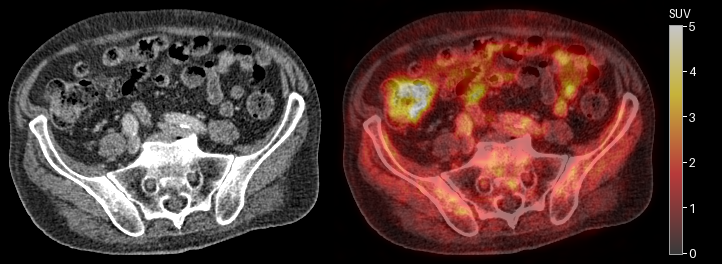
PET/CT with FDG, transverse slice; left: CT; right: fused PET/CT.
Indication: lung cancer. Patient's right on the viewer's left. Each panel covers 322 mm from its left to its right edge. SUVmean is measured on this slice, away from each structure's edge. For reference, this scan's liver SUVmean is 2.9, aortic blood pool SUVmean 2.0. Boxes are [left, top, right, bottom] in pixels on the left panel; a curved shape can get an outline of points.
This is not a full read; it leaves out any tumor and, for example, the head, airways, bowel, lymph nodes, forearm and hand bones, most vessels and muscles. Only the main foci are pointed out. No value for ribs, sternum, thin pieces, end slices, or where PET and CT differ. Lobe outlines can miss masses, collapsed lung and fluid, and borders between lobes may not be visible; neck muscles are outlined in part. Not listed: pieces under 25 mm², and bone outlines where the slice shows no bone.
The slice passes through the pelvis.
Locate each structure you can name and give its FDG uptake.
Structures:
Left iliac artery: [164, 112, 206, 131]; mean SUV 2.1, below the liver
Right iliac artery: [122, 112, 137, 135]; mean SUV 2.4, below the liver
Left iliac vein: [158, 122, 174, 128]
Right iliac vein: [127, 136, 140, 153]
Left paraspinal muscles: [187, 214, 214, 233]; mean SUV 1.1
Right paraspinal muscles: [147, 219, 172, 239]; mean SUV 1.1
Left gluteus maximus: [245, 182, 284, 216]; mean SUV 0.9
Right gluteus maximus: [56, 203, 121, 242]; mean SUV 0.9
Left gluteus medius: outline 301,122 306,123 306,133 286,170 258,192 250,192 248,188 259,168 292,136; mean SUV 1.7
Right gluteus medius: outline 28,157 97,200 101,206 100,215 85,212 36,184 28,175; mean SUV 1.4
Right gluteus minimus: [34, 142, 46, 165]
Left psoas muscle: [207, 120, 237, 142]; mean SUV 1.1
Left iliacus muscle: outline 278,120 280,124 271,141 251,153 242,153 242,146 260,139
Right psoas muscle: [101, 132, 126, 158]; mean SUV 1.0
Right iliacus muscle: outline 56,146 76,162 103,166 103,172 100,175 84,175 76,172 65,164; mean SUV 1.4
Left iliac bone: outline 292,92 304,102 297,125 247,180 243,205 237,216 231,222 221,224 216,221 219,188 232,170 236,157 251,156 272,141 284,121; mean SUV 1.7
Right iliac bone: outline 39,116 46,119 50,144 68,168 85,177 106,177 132,203 143,223 141,235 122,232 86,188 51,167 30,130 30,122; mean SUV 1.8
Sacrum: [108, 139, 232, 228]; mean SUV 1.6
There is increased uptake outside the named organs at [65, 83, 94, 116] (peak above the display maximum of SUV 5).